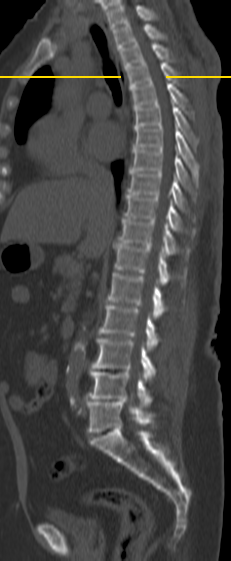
The yellow line on this side view shows where the following axial slice lies.
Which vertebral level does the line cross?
The slice is at T4.
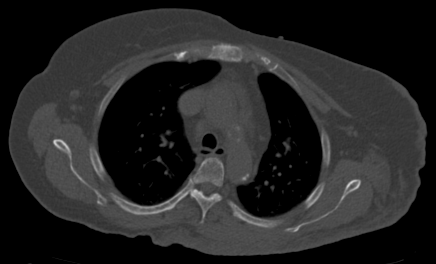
Transverse CT slice, bone window.
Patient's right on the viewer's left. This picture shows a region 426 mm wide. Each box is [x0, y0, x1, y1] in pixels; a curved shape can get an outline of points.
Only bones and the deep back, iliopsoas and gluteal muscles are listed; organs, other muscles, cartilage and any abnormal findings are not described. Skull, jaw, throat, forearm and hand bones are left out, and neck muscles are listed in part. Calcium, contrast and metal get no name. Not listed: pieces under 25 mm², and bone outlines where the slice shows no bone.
| Structure | Location |
|---|---|
| T4 vertebra | [193, 157, 223, 186] and [191, 192, 222, 215] |
| left 2nd rib | [275, 68, 299, 90] |
| left 3rd rib | [321, 133, 329, 166] |
| left 4th rib | [306, 183, 323, 209] |
| left 5th rib | outline 227,198 250,216 264,220 277,220 277,223 272,226 249,223 234,214 |
| right 3rd rib | [98, 80, 122, 115] |
| right 4th rib | [90, 147, 105, 179] |
| right 5th rib | outline 190,179 193,185 188,193 173,207 156,213 130,212 112,195 139,207 150,207 172,198 |
| sternum | [208, 43, 242, 61] |
| left scapula | outline 353,179 358,179 360,185 348,193 335,209 317,220 303,224 295,231 286,230 316,219 332,210 338,203 347,183 |
| right scapula | outline 55,139 61,139 68,145 72,166 87,183 91,183 106,197 104,203 98,203 97,195 87,191 85,184 72,171 67,154 53,144 |
| left deep back muscles | [209, 205, 235, 227] |
| right deep back muscles | [172, 202, 199, 223] |